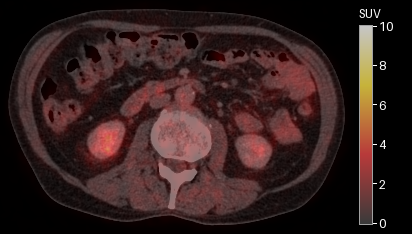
PET/CT with FDG, axial view; PET fused with CT.
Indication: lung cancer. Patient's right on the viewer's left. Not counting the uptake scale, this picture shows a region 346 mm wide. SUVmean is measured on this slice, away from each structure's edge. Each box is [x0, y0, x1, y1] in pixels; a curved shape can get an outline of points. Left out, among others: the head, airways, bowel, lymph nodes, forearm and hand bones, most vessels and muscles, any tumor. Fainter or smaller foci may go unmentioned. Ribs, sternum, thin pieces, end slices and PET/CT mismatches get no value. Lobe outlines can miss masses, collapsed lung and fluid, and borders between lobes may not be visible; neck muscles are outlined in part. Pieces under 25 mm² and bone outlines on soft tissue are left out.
Abdominal level.
Anatomy and uptake:
Left kidney: [235, 135, 271, 168]; SUVmean about 2.0
Right kidney: [88, 121, 124, 159]; SUVmean about 2.9
Aorta: [174, 87, 194, 103]; SUVmean about 1.6
Inferior vena cava: [149, 93, 170, 108]
Left deep back muscles: [180, 180, 250, 213]; SUVmean about 1.1
Right deep back muscles: [92, 172, 167, 208]; SUVmean about 0.9
Left psoas: [211, 123, 225, 169]; SUVmean about 1.2
Right psoas: [128, 123, 148, 159]; SUVmean about 0.8
Vertebra: [151, 113, 210, 160] and outline 160,164 174,173 194,170 191,179 183,180 179,184 174,194 173,208 169,206 171,183 160,174; SUVmean about 1.5
Increased uptake in or close to the right kidney lies at [106, 135, 110, 141]; peak SUV 4.5 in this picture.